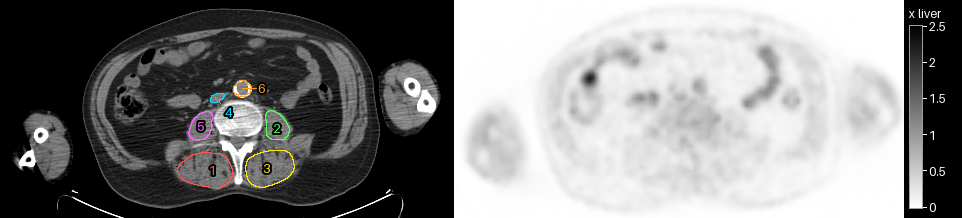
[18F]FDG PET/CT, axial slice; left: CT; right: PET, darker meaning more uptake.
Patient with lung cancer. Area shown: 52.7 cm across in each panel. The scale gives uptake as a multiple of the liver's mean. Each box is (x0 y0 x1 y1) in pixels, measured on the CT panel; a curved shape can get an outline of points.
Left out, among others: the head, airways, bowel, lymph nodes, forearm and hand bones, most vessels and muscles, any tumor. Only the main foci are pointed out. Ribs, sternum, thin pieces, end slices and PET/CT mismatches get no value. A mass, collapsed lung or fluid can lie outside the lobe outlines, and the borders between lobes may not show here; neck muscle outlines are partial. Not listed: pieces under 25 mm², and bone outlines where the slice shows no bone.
Abdominal level.
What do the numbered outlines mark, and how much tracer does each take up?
1: right paraspinal muscles, about 0.3 x liver
2: left psoas muscle, about 0.4 x liver
3: left paraspinal muscles, about 0.3 x liver
4: IVC
5: right psoas muscle, about 0.5 x liver
6: aorta, about 0.8 x liver
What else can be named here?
Vertebra: (214 102 261 135) and outline 221,142 230,144 237,151 244,145 251,144 251,150 244,155 241,162 239,183 235,182 236,168 232,156 228,150 222,148; about 0.6 x liver
Further areas of uptake in the abdomen or pelvis: (133 76 138 81); up to 2.2 x liver.